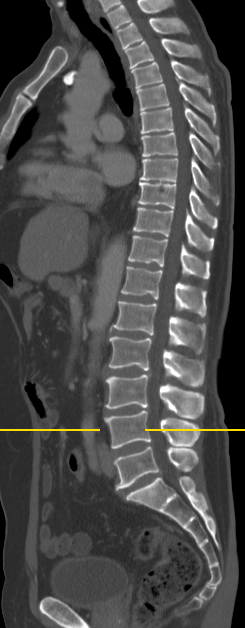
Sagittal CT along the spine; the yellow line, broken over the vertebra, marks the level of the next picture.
The line crosses the L4 vertebral body.
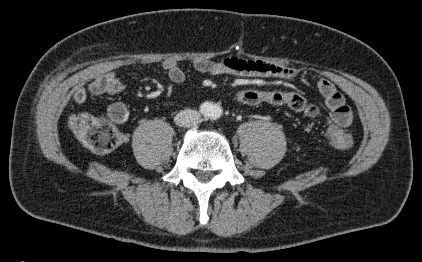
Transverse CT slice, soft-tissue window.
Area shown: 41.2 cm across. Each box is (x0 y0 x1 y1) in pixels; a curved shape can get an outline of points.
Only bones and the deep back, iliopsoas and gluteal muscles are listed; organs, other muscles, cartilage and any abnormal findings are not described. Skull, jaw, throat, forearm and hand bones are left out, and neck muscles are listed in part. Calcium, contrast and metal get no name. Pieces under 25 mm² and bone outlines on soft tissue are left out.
L4 vertebra: (162 131 243 223). Left deep back muscles: (212 188 277 233). The right deep back muscles are at (128 185 197 232). Left psoas: (238 122 283 169). Right psoas: (133 121 174 167).